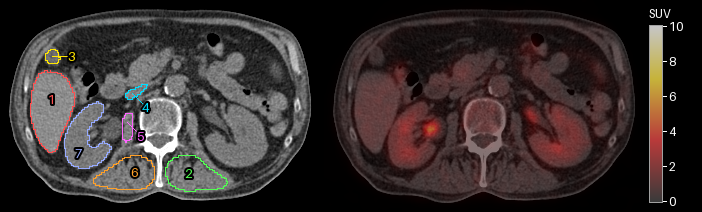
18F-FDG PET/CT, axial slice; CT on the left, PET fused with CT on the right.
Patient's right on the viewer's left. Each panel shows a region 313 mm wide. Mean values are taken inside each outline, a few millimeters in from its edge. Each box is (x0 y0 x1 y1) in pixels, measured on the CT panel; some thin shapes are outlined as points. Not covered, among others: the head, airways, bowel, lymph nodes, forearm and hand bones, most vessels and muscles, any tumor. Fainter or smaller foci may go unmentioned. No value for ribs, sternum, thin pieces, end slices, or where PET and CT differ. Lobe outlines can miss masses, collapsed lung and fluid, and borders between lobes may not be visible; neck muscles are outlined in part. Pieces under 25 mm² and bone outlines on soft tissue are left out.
The slice passes through the abdomen.
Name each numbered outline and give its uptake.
1: liver, SUVmean 0.9
2: left deep back muscles, SUVmean 0.5
3: gallbladder
4: inferior vena cava
5: right psoas
6: right deep back muscles, SUVmean 0.5
7: right kidney, SUVmean 1.8
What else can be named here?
Left kidney: (205 104 266 166); SUVmean 1.6
Pancreas: (125 53 160 85); SUVmean 0.9
Aorta: (164 75 184 96); SUVmean 0.8
Left psoas: (187 113 197 142)
Vertebra: (139 98 181 186); SUVmean 1.1
Right rib: (25 127 32 139)
Left ribs: (295 98 300 109) and (285 137 291 145)
Increased uptake in or close to the right kidney lies at (102 125 110 132); peak SUV 5.3 in this picture.